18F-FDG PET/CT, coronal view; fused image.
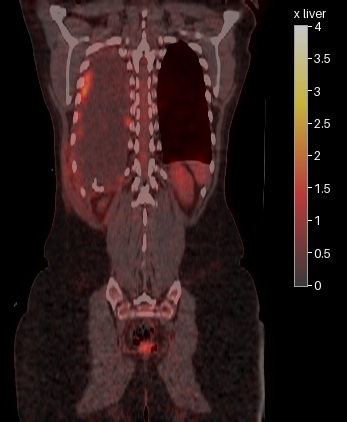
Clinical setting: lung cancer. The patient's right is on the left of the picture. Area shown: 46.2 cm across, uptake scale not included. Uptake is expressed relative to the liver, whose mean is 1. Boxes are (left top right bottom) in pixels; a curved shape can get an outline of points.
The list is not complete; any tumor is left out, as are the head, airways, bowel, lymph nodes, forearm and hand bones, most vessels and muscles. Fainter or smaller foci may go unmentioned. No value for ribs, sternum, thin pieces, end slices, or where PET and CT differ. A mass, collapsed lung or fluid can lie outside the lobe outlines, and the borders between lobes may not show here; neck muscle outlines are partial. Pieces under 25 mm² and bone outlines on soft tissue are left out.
The plane lies in the back part of the trunk.
[{"structure": "left kidney", "location": "(171 166 193 202)", "uptake": "about 1.1 x liver"}, {"structure": "right kidney", "location": "(98 197 108 212)"}, {"structure": "lower lobe of the left lung", "location": "(158 53 210 162)", "uptake": "about 0.3 x liver"}, {"structure": "upper lobe of the left lung", "location": "(167 41 196 58)"}, {"structure": "spleen", "location": "(188 163 210 183)", "uptake": "about 0.9 x liver"}, {"structure": "left paraspinal muscles", "location": "(147 188 182 299) and (146 9 163 49)", "uptake": "about 0.3 x liver"}, {"structure": "right paraspinal muscles", "location": "(109 197 142 299) and (122 16 141 49)", "uptake": "about 0.3 x liver"}, {"structure": "left gluteus maximus", "location": "(160 294 207 408)", "uptake": "about 0.3 x liver"}, {"structure": "right gluteus maximus", "location": "(80 288 131 408)", "uptake": "about 0.3 x liver"}, {"structure": "left iliac bone", "location": "(167 281 180 302)", "uptake": "about 0.6 x liver"}, {"structure": "right iliac bone", "location": "(106 278 121 308)", "uptake": "about 0.6 x liver"}, {"structure": "sacrum", "location": "(117 294 172 318)", "uptake": "about 0.7 x liver"}, {"structure": "left scapula", "location": "outline 224,13 237,13 237,18 232,27 226,31 217,47 219,77 216,96 213,93 217,77 216,50 210,40 201,40 200,37 196,37 196,31 201,31 202,34 210,34 211,38 217,38 224,24"}, {"structure": "right scapula", "location": "outline 51,6 58,6 59,9 64,9 65,15 61,21 72,38 77,38 78,41 81,38 87,38 89,41 89,43 78,43 77,46 73,47 69,56 68,83 70,102 66,102 69,47 65,38 62,37 58,22 52,18", "uptake": "about 0.3 x liver"}, {"structure": "vertebrae (parts of 15 levels)", "location": "(142 9 146 15) and (142 22 143 27) and (142 31 145 37) and (158 38 161 43) and (138 41 148 52) and (128 50 141 62) and (145 50 159 62) and (134 59 138 71) and (147 59 152 71) and (136 78 138 87) and (147 78 149 87) and (135 94 138 105) and (147 94 150 105) and (136 109 138 118) and (148 109 151 118) and (135 125 138 133) and (149 125 152 133) and (134 141 138 152) and (150 141 154 149) and (132 159 139 174) and (149 159 157 174) and (131 178 138 190) and (151 178 157 190) and (137 184 152 202) and (131 200 135 205) and (154 200 156 205) and (143 209 146 224) and (142 234 145 249)"}, {"structure": "right ribs", "location": "(109 34 120 43) and (86 44 97 55) and (119 47 126 55) and (127 59 132 68) and (80 63 87 71) and (130 75 134 83) and (77 78 83 87) and (131 91 134 99) and (75 94 80 105) and (131 106 135 115) and (73 113 76 124) and (130 122 134 130) and (70 134 74 143) and (128 141 132 146) and (73 159 75 171) and (125 169 129 174) and (81 188 83 196)"}, {"structure": "left ribs", "location": "(181 31 184 33) and (164 38 174 43) and (189 44 201 52) and (160 50 165 55) and (200 59 207 68) and (156 63 160 68) and (204 75 210 87) and (152 75 156 83) and (205 91 210 102) and (151 91 155 99) and (153 103 157 112) and (208 113 212 121) and (154 122 157 130) and (211 134 214 143) and (157 141 160 149) and (210 159 213 171) and (160 169 166 177) and (202 188 205 196)"}]
There is a focus of increased uptake in the chest, right of the midline, next to a right rib (up to 2.1 x liver), at (81 72 90 99).